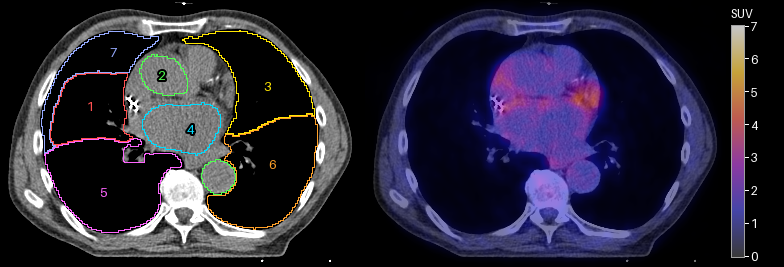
FDG PET/CT, transverse slice; left: CT; right: fused PET/CT.
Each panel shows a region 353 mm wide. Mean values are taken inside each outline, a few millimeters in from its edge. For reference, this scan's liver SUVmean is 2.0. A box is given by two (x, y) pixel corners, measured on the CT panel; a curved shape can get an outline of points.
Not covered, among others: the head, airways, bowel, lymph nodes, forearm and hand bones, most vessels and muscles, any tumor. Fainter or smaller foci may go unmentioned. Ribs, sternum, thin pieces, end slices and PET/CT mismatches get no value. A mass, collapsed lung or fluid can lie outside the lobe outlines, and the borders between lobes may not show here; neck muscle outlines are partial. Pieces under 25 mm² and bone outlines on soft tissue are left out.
Chest.
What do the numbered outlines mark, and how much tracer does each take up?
1: middle lobe of the right lung, mean SUV 0.5, well below the liver
2: aorta, mean SUV 1.8, similar to the liver
3: upper lobe of the left lung, mean SUV 0.3, well below the liver
4: left atrium, mean SUV 1.8, similar to the liver
5: lower lobe of the right lung, mean SUV 0.3, well below the liver
6: lower lobe of the left lung, mean SUV 0.3, well below the liver
7: upper lobe of the right lung, mean SUV 0.3, well below the liver
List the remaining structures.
Right atrium: (127, 65)-(141, 97)
Right ventricular outflow tract where it becomes the main pulmonary artery: (184, 45)-(215, 80); mean SUV 1.7, similar to the liver
Left paraspinal muscles: (190, 228)-(234, 247); mean SUV 0.9
Right paraspinal muscles: (145, 228)-(178, 244); mean SUV 0.8
Right scapula: (25, 191)-(42, 207)
Sternum: (148, 21)-(199, 34)
Vertebrae (parts of two levels): (164, 170)-(203, 221) and (165, 211)-(177, 221) and (168, 221)-(195, 241)
Right ribs: (38, 74)-(53, 106) and (34, 131)-(41, 153) and (41, 170)-(52, 194) and (133, 204)-(166, 235) and (62, 207)-(95, 240)
Left ribs: (292, 61)-(311, 84) and (316, 107)-(324, 126) and (316, 142)-(323, 163) and (298, 182)-(312, 210) and outline (204, 205) (223, 223) (245, 230) (261, 231) (263, 234) (258, 237) (223, 234) (202, 215)